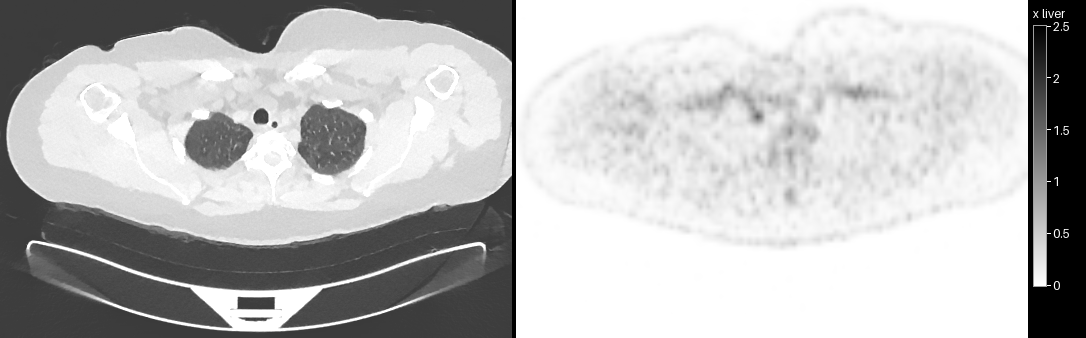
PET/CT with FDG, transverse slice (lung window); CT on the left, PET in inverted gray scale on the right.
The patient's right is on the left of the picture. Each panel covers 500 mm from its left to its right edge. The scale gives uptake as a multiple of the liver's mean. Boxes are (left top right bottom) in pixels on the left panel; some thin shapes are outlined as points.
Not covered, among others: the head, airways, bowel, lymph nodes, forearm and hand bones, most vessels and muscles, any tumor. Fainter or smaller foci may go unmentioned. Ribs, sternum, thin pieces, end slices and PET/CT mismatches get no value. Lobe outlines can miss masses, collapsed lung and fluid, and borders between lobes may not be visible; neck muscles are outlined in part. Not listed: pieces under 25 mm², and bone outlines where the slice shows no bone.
Lower neck and top of the chest.
| Structure | Location | Uptake |
|---|---|---|
| left upper lobe | (298 103 367 177) | mean uptake 0.2 times the liver's |
| right upper lobe | (181 110 252 171) | mean uptake 0.2 times the liver's |
| left deep back muscles | (278 170 307 200) | mean uptake 0.3 times the liver's |
| right deep back muscles | (237 170 268 200) | mean uptake 0.3 times the liver's |
| left clavicle | (285 63 323 82) | mean uptake 0.3 times the liver's |
| right clavicle | (204 66 246 80) | - |
| left humerus | (427 64 458 99) | mean uptake 0.4 times the liver's |
| right humerus | (80 83 119 122) | mean uptake 0.4 times the liver's |
| left scapula | outline 416,100 426,101 432,107 427,128 413,136 401,165 379,180 369,195 365,194 376,178 401,162 410,139 411,121 419,111 | - |
| right scapula | outline 121,113 125,113 134,133 143,165 156,178 182,193 188,199 186,203 169,186 156,182 144,171 131,146 118,142 110,134 107,127 | mean uptake 0.5 times the liver's |
| vertebrae (parts of two levels) | (258 132 283 145) and outline 278,144 283,144 286,158 270,151 263,156 263,162 272,169 285,163 291,166 278,176 273,201 269,178 261,169 253,168 252,164 258,158 259,150 | - |
| right ribs | (192 108 210 117) and (172 136 182 158) and (240 146 256 160) | - |
| left ribs | (323 99 340 106) and (360 108 373 120) and (287 143 295 156) and (358 145 373 169) and (311 173 330 183) | - |